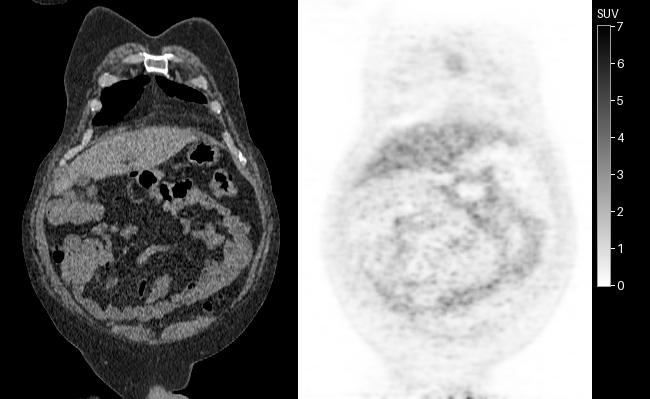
[18F]FDG PET/CT, coronal slice; left: CT; right: PET, darker meaning more uptake.
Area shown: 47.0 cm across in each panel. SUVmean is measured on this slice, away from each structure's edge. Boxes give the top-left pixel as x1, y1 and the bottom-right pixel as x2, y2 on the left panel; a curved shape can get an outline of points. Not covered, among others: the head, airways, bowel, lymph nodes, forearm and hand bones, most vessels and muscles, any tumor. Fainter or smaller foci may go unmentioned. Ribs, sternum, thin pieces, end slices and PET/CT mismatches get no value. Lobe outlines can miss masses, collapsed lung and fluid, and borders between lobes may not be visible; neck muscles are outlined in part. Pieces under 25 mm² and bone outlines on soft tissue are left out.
The plane lies in the front part of the trunk.
Outlined structures:
- Gallbladder: x1=74 y1=174 x2=89 y2=184; SUVmean 1.3
- Liver: x1=53 y1=127 x2=198 y2=194; SUVmean 2.2
- Right middle lobe: x1=92 y1=86 x2=142 y2=125; SUVmean 0.3
- Left upper lobe: x1=156 y1=77 x2=206 y2=102
- Right upper lobe: x1=113 y1=75 x2=149 y2=87
- Stomach: x1=187 y1=140 x2=219 y2=166 and x1=134 y1=169 x2=162 y2=186; SUVmean 0.6
- Sternum: x1=143 y1=52 x2=166 y2=74